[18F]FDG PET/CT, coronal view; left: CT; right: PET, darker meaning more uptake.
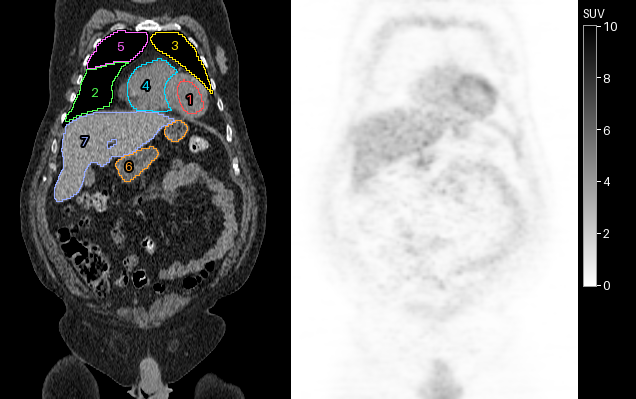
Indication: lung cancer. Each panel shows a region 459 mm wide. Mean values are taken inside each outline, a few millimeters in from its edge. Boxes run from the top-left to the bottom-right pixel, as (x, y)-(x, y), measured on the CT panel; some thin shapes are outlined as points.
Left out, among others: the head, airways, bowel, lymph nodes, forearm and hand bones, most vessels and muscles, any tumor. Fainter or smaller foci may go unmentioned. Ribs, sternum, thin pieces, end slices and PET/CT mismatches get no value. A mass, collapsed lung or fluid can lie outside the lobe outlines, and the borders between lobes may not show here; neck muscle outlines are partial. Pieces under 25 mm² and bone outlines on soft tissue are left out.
The plane lies in the front part of the trunk.
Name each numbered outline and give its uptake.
1: left ventricle, SUVmean 2.4
2: right middle lobe, SUVmean 0.3
3: left upper lobe, SUVmean 0.3
4: right ventricle, SUVmean 1.8
5: right upper lobe, SUVmean 0.3
6: stomach, SUVmean 1.7
7: liver, SUVmean 2.2
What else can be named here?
Gallbladder: (84, 167)-(93, 186); SUVmean 0.8
Myocardium: (165, 73)-(207, 119); SUVmean 2.7
Sternum: (137, 21)-(158, 31)
Right ribs: (93, 39)-(99, 48) and (83, 54)-(88, 65) and (77, 75)-(81, 83) and (70, 94)-(75, 102) and (62, 114)-(65, 123) and (51, 139)-(55, 151)
Left ribs: (188, 37)-(196, 48) and (200, 56)-(207, 66) and (211, 81)-(215, 89) and (218, 99)-(222, 110) and (227, 124)-(231, 136)